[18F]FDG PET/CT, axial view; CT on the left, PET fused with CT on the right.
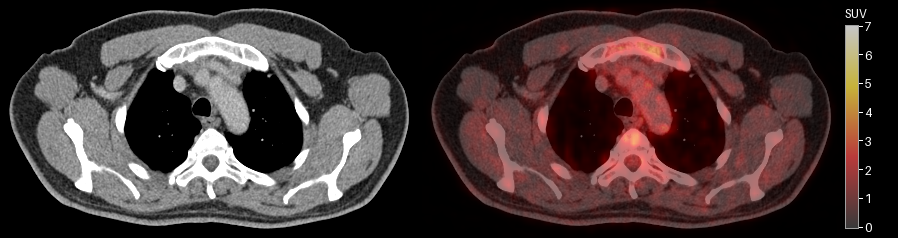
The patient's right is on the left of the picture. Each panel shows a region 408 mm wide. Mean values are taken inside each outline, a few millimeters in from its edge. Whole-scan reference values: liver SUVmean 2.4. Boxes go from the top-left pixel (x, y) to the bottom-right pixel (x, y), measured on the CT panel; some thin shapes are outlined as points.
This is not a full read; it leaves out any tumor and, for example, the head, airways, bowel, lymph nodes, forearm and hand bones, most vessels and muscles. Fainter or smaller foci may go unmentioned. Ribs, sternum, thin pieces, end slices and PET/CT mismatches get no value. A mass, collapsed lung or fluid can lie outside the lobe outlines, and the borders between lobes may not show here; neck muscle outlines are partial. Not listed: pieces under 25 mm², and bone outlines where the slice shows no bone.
Thoracic level.
[{"structure": "left lower lobe", "location": "(245, 164) to (267, 171)"}, {"structure": "left upper lobe", "location": "(227, 72) to (301, 170)", "uptake": "SUVmean about 0.7, well below the liver"}, {"structure": "right upper lobe", "location": "(125, 71) to (200, 171)", "uptake": "SUVmean about 0.5, well below the liver"}, {"structure": "aorta", "location": "(212, 86) to (247, 131)", "uptake": "SUVmean about 1.5, below the liver"}, {"structure": "left deep back muscles", "location": "(215, 178) to (241, 197)", "uptake": "SUVmean about 0.9"}, {"structure": "right deep back muscles", "location": "(176, 178) to (204, 199)", "uptake": "SUVmean about 0.8"}, {"structure": "left scapula", "location": "outline (355, 130) (359, 131) (360, 138) (349, 149) (336, 178) (341, 193) (339, 197) (329, 199) (327, 186) (319, 181) (298, 189) (287, 201) (283, 199) (291, 189) (329, 174) (342, 158) (344, 135)", "uptake": "SUVmean about 1.3"}, {"structure": "right scapula", "location": "outline (69, 119) (82, 130) (82, 146) (87, 158) (128, 180) (136, 189) (137, 197) (121, 178) (104, 169) (92, 173) (90, 191) (76, 185) (81, 166) (74, 143) (64, 129)", "uptake": "SUVmean about 1.2"}, {"structure": "sternum", "location": "(182, 36) to (241, 60)"}, {"structure": "vertebrae (parts of two levels)", "location": "(193, 129) to (226, 153) and outline (213, 152) (223, 152) (224, 163) (240, 172) (244, 182) (239, 183) (226, 174) (214, 179) (196, 174) (183, 185) (176, 182) (179, 175) (195, 165) (201, 154) (204, 154) (201, 165) (208, 172) (214, 172) (219, 157) and (207, 184) to (214, 197)", "uptake": "SUVmean about 2.2"}, {"structure": "right ribs", "location": "(156, 51) to (172, 71) and (116, 107) to (124, 131) and (169, 151) to (195, 182) and (130, 164) to (147, 177)"}, {"structure": "left ribs", "location": "(253, 49) to (267, 71) and (295, 101) to (308, 123) and outline (229, 149) (238, 162) (253, 171) (266, 175) (272, 182) (256, 182) (246, 177) (227, 160) (226, 154) and (295, 151) to (308, 168)"}]